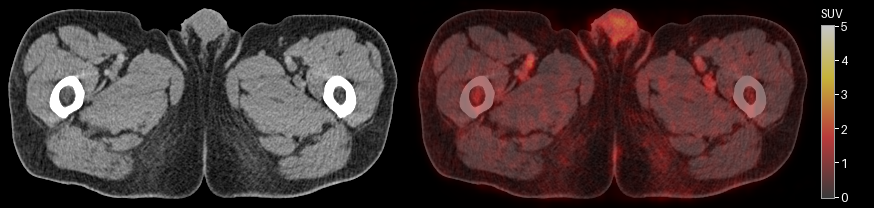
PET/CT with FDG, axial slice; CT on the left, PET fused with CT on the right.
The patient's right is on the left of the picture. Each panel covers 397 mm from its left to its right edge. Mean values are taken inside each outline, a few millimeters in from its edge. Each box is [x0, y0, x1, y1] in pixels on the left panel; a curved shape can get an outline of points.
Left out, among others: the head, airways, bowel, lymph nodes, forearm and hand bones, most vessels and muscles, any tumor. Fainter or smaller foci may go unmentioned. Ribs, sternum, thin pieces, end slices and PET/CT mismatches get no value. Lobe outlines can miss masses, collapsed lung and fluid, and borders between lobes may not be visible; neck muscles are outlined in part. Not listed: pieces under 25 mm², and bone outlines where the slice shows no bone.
Level of the upper thighs, below the pelvic bones.
| Structure | Location | Uptake |
|---|---|---|
| left gluteus maximus | [287, 127, 348, 174] | SUVmean 0.5 |
| right gluteus maximus | [49, 129, 126, 175] | SUVmean 0.6 |
| left femur | [323, 75, 355, 117] | SUVmean 0.8 |
| right femur | [50, 76, 84, 117] | SUVmean 1.0 |